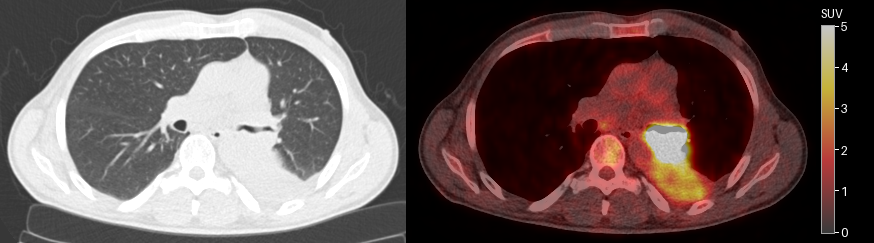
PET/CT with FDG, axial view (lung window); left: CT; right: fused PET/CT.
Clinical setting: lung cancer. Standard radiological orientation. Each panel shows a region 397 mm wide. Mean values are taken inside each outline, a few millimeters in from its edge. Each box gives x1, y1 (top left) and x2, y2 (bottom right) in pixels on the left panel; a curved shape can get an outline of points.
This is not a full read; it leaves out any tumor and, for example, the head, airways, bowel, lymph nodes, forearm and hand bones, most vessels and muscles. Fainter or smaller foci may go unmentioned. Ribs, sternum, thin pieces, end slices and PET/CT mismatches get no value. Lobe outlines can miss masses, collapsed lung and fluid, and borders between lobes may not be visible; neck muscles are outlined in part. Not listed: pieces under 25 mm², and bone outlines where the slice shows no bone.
Chest.
Right lower lobe, x1=66 y1=110 x2=188 y2=200, SUVmean about 0.4. Left upper lobe x1=244 y1=36 x2=342 y2=179: SUVmean about 0.4. The right upper lobe is at x1=66 y1=38 x2=245 y2=118, SUVmean about 0.3. Aorta x1=198 y1=64 x2=231 y2=93 and x1=218 y1=138 x2=245 y2=166: SUVmean about 1.2. Pulmonary artery, x1=234 y1=61 x2=266 y2=101 and x1=166 y1=104 x2=214 y2=121, SUVmean about 1.1. The left deep back muscles are at x1=201 y1=191 x2=242 y2=220, SUVmean about 0.7. The right deep back muscles are at x1=152 y1=188 x2=191 y2=218, SUVmean about 0.6. The left scapula is at outline 366,154 368,154 368,160 363,170 326,197 326,193. The right scapula is at outline 33,150 49,161 54,174 67,186 69,192 63,190 49,174 39,167 34,158. The sternum is at x1=199 y1=21 x2=239 y2=37. The vertebrae (parts of two levels) are at x1=161 y1=134 x2=230 y2=194 and x1=192 y1=201 x2=197 y2=212, SUVmean about 2.0. Right ribs at outline 134,31 139,31 137,38 140,41 123,41 106,47 89,57 92,51 100,45 and x1=57 y1=102 x2=65 y2=149 and x1=70 y1=173 x2=94 y2=200 and outline 160,174 163,174 164,178 156,183 153,192 142,203 133,209 121,209 124,202 131,201 140,195 147,187 151,186. Left ribs: outline 328,62 336,68 342,78 347,91 348,107 344,106 340,90 329,70 and x1=317 y1=156 x2=339 y2=187 and outline 231,176 253,198 257,210 244,203 230,180 and x1=277 y1=201 x2=302 y2=214.
Increased uptake in the chest, left of the midline, next to the left upper lobe and the aorta covers x1=232 y1=122 x2=295 y2=199 (peak over SUV 5, where the scale ends).